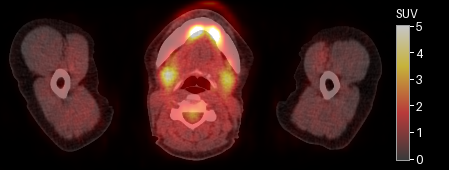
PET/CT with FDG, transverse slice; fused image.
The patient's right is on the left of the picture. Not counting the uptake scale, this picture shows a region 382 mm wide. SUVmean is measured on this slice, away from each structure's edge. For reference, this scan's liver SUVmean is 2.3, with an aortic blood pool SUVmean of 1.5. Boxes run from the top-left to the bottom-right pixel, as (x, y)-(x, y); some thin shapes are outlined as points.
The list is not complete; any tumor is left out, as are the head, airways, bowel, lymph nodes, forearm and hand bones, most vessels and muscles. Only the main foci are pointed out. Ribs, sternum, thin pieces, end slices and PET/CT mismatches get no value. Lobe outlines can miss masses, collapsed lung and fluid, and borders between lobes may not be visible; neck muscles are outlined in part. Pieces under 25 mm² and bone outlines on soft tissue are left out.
Level of the middle cervical spine.
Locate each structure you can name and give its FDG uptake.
On this slice:
- Left humerus: (320, 71)-(339, 99); mean SUV 0.4
- Right humerus: (51, 68)-(69, 98); mean SUV 0.8
- Cervical vertebrae (parts of two levels): (188, 95)-(199, 98) and (171, 101)-(215, 127)
Focal uptake at the level of the middle of the neck, over 4 cm in front of the spine, at (188, 25)-(221, 45): peak above the display maximum of SUV 5. A focus of increased uptake lies at the level of the middle of the neck, right of the midline, in front of the spine, at (162, 67)-(175, 85); SUV up to 4.9 here. There is a focus of increased uptake at the level of the middle of the neck, left of the midline, in front of the spine (SUV up to 3.9 here), at (223, 72)-(231, 86).